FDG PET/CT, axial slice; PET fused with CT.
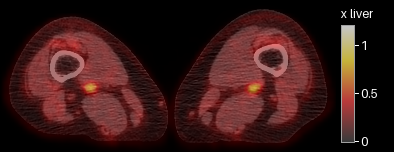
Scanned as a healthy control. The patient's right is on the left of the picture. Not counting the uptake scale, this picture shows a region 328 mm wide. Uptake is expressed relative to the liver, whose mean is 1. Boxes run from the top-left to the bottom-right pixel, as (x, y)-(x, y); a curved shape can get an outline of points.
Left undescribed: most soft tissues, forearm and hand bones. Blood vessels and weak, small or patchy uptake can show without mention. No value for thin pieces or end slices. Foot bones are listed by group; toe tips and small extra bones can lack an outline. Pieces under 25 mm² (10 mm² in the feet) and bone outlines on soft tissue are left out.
Thigh level.
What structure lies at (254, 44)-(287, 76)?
Left femur, mean uptake 0.1 times the liver's.
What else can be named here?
Right femur: (50, 50)-(83, 82); mean uptake 0.1 times the liver's